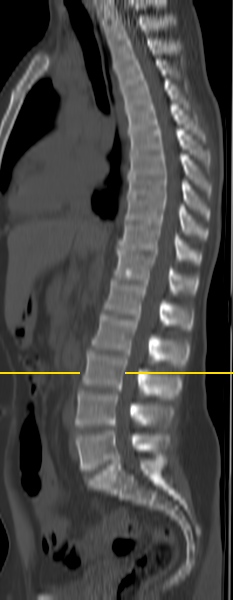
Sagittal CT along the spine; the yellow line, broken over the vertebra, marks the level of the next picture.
The line crosses the L3 vertebral body.
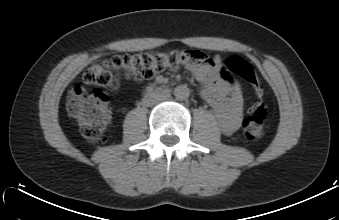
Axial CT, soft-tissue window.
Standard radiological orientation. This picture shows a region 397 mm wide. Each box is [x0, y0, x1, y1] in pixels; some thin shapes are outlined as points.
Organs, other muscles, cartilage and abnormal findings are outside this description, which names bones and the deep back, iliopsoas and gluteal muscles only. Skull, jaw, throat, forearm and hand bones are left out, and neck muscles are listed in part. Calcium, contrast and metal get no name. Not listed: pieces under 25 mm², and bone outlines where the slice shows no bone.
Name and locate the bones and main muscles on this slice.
[{"structure": "L3 vertebra", "location": "outline 166,102 177,103 186,109 189,114 187,137 191,142 207,149 207,152 193,149 183,156 175,148 170,152 168,166 167,153 163,148 156,151 153,159 144,148 130,149 150,137 151,112"}, {"structure": "left deep back muscles", "location": "[173, 154, 234, 194]"}, {"structure": "right deep back muscles", "location": "[102, 153, 164, 193]"}, {"structure": "left psoas", "location": "[192, 109, 218, 145]"}, {"structure": "right psoas", "location": "[123, 108, 146, 142]"}]